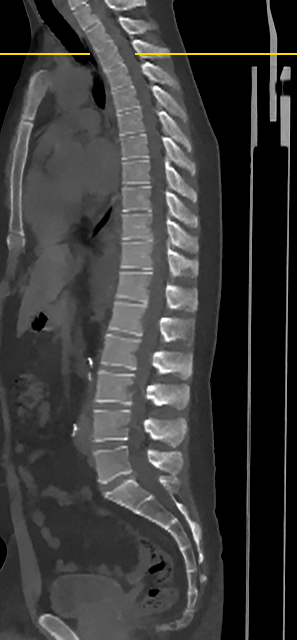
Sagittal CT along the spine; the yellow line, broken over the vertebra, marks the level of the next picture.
The line runs through the body of T3.
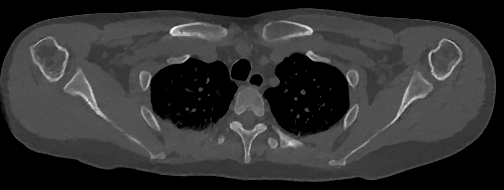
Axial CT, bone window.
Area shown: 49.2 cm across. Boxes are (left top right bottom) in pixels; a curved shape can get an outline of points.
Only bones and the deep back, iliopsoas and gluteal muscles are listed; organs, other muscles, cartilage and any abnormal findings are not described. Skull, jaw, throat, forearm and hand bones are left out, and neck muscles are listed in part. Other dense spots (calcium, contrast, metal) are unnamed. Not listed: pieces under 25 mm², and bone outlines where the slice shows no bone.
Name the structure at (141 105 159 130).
Right rib 3.
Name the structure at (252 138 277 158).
Left paraspinal muscles.
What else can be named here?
Left rib 4: (276 130 304 149)
Right humerus: (30 36 66 82)
Left scapula: outline 414,72 430,78 433,88 423,98 414,100 392,125 353,152 343,164 333,164 333,159 340,161 393,120
Right clavicle: (170 23 228 40)
Right scapula: outline 75,69 82,70 100,111 150,152 162,153 162,157 150,157 142,146 96,114 82,98 64,91 64,78
Right rib 1: (167 53 190 63)
Left rib 3: (345 104 357 129)
Right rib 2: (138 71 151 89)
Part of T4: (265 136 277 148) and (216 136 228 145) and (230 121 240 125) and (256 124 264 128)
Left rib 1: (306 50 330 63)
Left clavicle: (262 21 312 42)
Left humerus: (430 38 461 80)
T3: (233 89 264 117) and outline 230,126 240,126 245,132 251,132 255,127 258,129 266,127 252,139 248,163 244,161 241,138
Right paraspinal muscles: (212 134 242 158)
Left rib 2: (346 70 357 86)